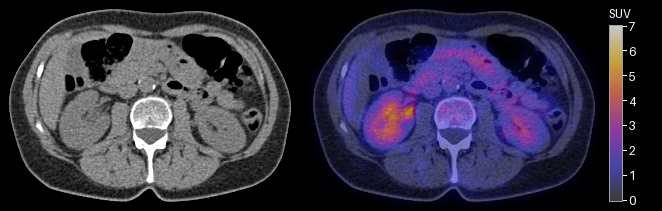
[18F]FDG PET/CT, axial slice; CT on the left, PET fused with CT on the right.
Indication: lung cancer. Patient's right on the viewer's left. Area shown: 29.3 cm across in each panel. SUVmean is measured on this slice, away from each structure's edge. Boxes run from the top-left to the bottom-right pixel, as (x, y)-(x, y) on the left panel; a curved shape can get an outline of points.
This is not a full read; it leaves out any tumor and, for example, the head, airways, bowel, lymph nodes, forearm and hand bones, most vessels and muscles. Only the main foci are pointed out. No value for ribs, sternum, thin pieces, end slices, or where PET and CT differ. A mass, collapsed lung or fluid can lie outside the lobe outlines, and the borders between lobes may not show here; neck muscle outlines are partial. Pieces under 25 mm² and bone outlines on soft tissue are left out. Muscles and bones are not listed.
Abdominal level.
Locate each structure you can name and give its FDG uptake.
Gallbladder (68, 45)-(81, 70): SUVmean 1.2. The left kidney is at (196, 107)-(244, 152), SUVmean 2.1. Right kidney, (59, 90)-(109, 147), SUVmean 3.0. Liver at (39, 48)-(69, 127) and (74, 31)-(103, 44) and (137, 39)-(166, 44). The pancreas is at (116, 56)-(153, 77), SUVmean 1.7. Stomach, (136, 42)-(201, 78), SUVmean 2.4. Aorta at (139, 76)-(155, 92). The inferior vena cava is at (119, 82)-(136, 97).
On PET there is increased uptake at (79, 104)-(93, 132) and (98, 106)-(108, 116), in or next to the right kidney (brightest of these: peak SUV 5.5 in this picture).